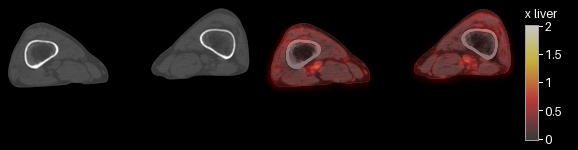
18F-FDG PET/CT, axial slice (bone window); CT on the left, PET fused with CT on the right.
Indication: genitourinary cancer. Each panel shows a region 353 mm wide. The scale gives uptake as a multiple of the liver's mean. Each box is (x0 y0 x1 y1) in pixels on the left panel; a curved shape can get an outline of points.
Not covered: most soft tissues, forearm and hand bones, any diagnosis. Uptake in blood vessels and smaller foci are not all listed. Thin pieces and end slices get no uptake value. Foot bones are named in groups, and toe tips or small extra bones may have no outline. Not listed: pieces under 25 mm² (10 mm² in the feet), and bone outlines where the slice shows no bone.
The slice passes through the thighs.
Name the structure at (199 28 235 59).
Left femur, mean uptake 0.1 times the liver's.
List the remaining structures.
Right femur: (24 39 58 69); mean uptake 0.1 times the liver's